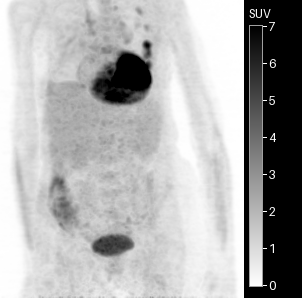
MIP of an FDG PET scan, seen from 25° left of the front (left anterior oblique), shoulders to thighs, in inverted gray scale.
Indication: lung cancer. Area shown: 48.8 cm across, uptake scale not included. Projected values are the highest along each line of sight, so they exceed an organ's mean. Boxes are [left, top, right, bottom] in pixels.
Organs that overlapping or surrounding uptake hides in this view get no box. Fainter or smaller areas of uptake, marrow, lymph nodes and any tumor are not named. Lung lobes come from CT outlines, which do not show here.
Heart, [74, 37, 154, 107], peak above SUV 7, the top of the scale. The liver is at [45, 89, 135, 167], projected value about SUV 2.2. Spleen, [121, 96, 163, 161], projected value about SUV 1.9. Urinary bladder [88, 231, 136, 258]: peak SUV 5.9 in this picture.
There is a focus of increased uptake in the chest, left of the midline (peak above SUV 7, the top of the scale), at [145, 59, 152, 70]. Focal uptake in the chest, left of the midline, at [141, 39, 153, 59]: peak above SUV 7, the top of the scale. Focal uptake in the chest, right of the midline, at [79, 83, 86, 88]: peak SUV 3.3 in this picture. There is a focus of increased uptake in the chest, near the midline (peak SUV 3.2 in this picture), at [85, 13, 92, 28]. A focus of increased uptake lies in the left lung field, in or next to the left upper lobe, at [135, 8, 142, 15]; peak SUV 3.1 in this picture.
Further increased uptake at [54, 177, 64, 188] and [59, 202, 69, 208] (brightest of these: peak SUV 4.8 in this picture) lies outside the named organs, though on this projection it may overlap them.